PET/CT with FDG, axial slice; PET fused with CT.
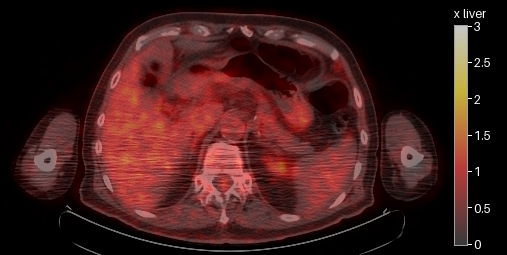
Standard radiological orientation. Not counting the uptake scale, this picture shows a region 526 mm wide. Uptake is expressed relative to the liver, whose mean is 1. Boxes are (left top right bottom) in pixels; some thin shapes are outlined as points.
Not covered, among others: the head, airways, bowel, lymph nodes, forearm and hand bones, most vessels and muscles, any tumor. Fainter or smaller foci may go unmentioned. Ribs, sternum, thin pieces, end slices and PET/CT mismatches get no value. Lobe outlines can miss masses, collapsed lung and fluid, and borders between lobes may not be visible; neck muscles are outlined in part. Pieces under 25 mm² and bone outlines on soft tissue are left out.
The slice passes through the abdomen.
Left adrenal: (257 139 269 145). Right adrenal: (188 133 201 158). The gallbladder is at (152 91 160 103). Left kidney: (270 164 280 172). Liver (102 40 224 208) and (175 39 215 52): here 1.1 times the whole liver's mean. Pancreas, outline 263,103 267,105 271,120 300,142 311,146 312,152 291,153 275,140 268,138 266,124 259,112, about 0.6 x liver. Spleen, (293 137 356 213), about 0.8 x liver. Stomach with its contents outline 244,51 256,53 268,66 297,83 304,99 313,109 313,118 308,125 299,126 290,122 272,96 258,86 232,84 225,80 216,67 205,74 194,74 190,71 190,64 219,64 231,54: about 0.5 x liver. Aorta, (221 114 244 140), about 0.8 x liver. IVC (191 115 215 132): about 1.1 x liver. The portal or splenic vein is at (179 107 197 118). Left paraspinal muscles (230 203 277 227): about 0.4 x liver. Right paraspinal muscles, (166 203 217 226), about 0.5 x liver. Left humerus, (401 146 422 166), about 0.3 x liver. The right humerus is at (34 149 56 170), about 0.2 x liver. Vertebrae (parts of two levels), (199 142 245 205) and (220 209 227 222), about 0.9 x liver. Right ribs: (111 72 119 87) and (98 114 103 125) and (95 141 100 154) and (103 176 111 191) and (195 177 201 191) and (135 210 154 217). The left ribs are at (354 89 361 107) and (361 131 366 144) and (354 163 360 178) and (244 177 251 191) and (331 194 344 207) and (280 215 299 221).